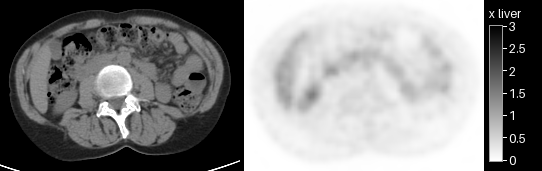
[18F]FDG PET/CT, axial slice; left: CT; right: PET, darker meaning more uptake.
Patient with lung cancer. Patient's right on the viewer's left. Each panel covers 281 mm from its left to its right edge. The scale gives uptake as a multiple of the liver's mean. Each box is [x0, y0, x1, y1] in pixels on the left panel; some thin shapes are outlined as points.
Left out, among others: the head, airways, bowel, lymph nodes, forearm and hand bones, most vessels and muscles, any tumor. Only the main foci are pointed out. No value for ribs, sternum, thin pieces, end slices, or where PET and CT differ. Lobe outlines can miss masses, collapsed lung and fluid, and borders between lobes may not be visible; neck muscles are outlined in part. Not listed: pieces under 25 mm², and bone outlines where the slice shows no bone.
Abdominal level.
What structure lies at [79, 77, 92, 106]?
Right psoas, mean uptake 0.3 times the liver's.
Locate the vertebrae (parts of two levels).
At [99, 65, 140, 111] and [96, 102, 107, 116] and outline 127,105 132,108 132,111 123,120 127,131 126,136 123,137 116,120 112,116 104,114 104,112 108,108 119,116 122,113 122,109.
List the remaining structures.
Gallbladder: [47, 40, 62, 58]
Right deep back muscles: [68, 117, 117, 145]; mean uptake 0.2 times the liver's
Liver: [29, 45, 50, 112]; mean uptake on this slice 1.0 times the whole liver's mean
Aorta: [116, 51, 130, 65]
Left deep back muscles: [128, 109, 171, 143]; mean uptake 0.2 times the liver's
Left psoas: [133, 72, 153, 97]; mean uptake 0.2 times the liver's
Right kidney: [55, 92, 76, 111]